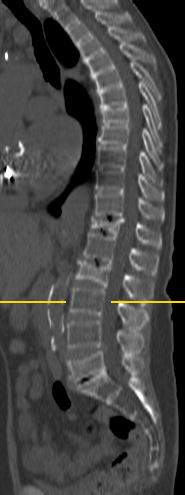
Sagittal CT along the spine; the yellow line, broken over the vertebra, marks the level of the next picture.
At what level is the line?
Level: L3.
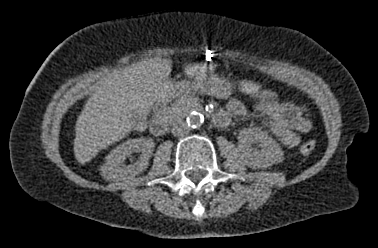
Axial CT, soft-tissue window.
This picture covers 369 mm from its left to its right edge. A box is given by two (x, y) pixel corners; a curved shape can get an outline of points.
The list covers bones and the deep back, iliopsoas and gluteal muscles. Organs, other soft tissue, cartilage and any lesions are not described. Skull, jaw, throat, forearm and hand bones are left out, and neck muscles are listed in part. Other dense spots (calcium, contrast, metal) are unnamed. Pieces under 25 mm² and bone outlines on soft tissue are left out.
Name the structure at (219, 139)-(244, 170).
Left psoas.
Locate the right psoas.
At (152, 143)-(170, 175).
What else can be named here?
Left deep back muscles: (206, 182)-(265, 216)
L3 vertebra: (149, 135)-(233, 190)
Part of L2: (192, 202)-(204, 215) and (180, 185)-(190, 195) and (206, 185)-(213, 190)
Right deep back muscles: (126, 186)-(191, 218)